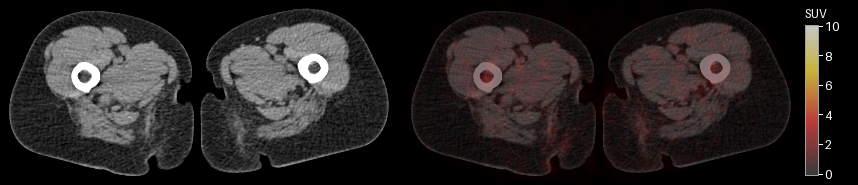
FDG PET/CT, transverse slice; CT on the left, PET fused with CT on the right.
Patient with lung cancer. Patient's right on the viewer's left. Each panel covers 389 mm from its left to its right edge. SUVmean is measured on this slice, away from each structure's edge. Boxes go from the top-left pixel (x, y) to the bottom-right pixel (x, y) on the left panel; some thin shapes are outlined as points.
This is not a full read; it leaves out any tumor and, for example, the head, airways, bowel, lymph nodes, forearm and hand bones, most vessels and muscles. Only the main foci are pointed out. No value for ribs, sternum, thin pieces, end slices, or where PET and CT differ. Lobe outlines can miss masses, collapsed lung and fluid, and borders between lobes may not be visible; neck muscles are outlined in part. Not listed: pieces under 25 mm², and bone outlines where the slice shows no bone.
Level of the upper thighs, below the pelvic bones.
Left gluteus maximus (264, 97) to (319, 136): SUVmean 0.4. Right gluteus maximus (73, 106) to (129, 142): SUVmean 0.4. Left femur (298, 53) to (327, 82): SUVmean 0.9. Right femur, (71, 62) to (99, 91), SUVmean 1.1.